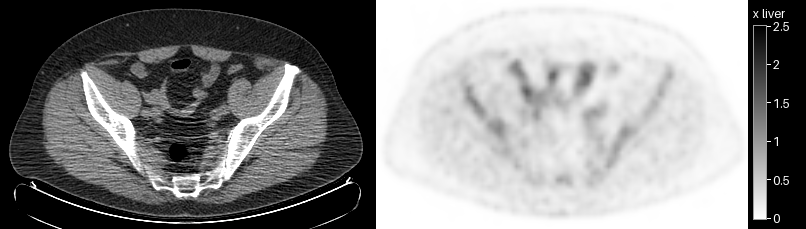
[18F]FDG PET/CT, axial view; left: CT; right: PET, darker meaning more uptake.
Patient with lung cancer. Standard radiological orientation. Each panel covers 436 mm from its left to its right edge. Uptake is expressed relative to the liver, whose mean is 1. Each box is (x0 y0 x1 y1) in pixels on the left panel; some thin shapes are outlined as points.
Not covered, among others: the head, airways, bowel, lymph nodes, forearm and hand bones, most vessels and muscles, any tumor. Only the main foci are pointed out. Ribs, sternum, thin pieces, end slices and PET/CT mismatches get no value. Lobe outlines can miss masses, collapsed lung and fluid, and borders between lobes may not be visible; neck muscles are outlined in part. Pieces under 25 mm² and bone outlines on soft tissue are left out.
The slice passes through the pelvis.
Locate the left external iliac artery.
At (220 105 227 112).
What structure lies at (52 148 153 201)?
Right gluteus maximus, mean uptake 0.3 times the liver's.
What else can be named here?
Left ilium: outline 286,65 294,66 298,70 292,78 284,110 262,130 227,178 226,158 234,129 242,120 259,115 267,107 283,81; mean uptake 0.7 times the liver's
Right iliopsoas: (89 69 139 116); mean uptake 0.4 times the liver's
Left external iliac vein: (212 109 224 119)
Left gluteus minimus: outline 295,78 301,82 301,98 297,111 282,125 268,131 268,126 288,105; mean uptake 0.3 times the liver's
Right gluteus medius: (45 85 117 156); mean uptake 0.3 times the liver's
Left gluteus medius: (259 85 323 153); mean uptake 0.3 times the liver's
Right gluteus minimus: outline 74,78 79,82 85,106 105,129 108,137 91,129 71,106 67,85; mean uptake 0.4 times the liver's
Left gluteus maximus: (221 151 314 199); mean uptake 0.3 times the liver's
Right external iliac vein: (149 108 159 117)
Sacrum: outline 223,158 225,178 218,187 202,188 196,196 176,196 167,188 156,189 148,173 157,175 167,184 174,177 198,174 198,182 202,184 209,178 207,173 214,170; mean uptake 0.5 times the liver's
Right ilium: outline 82,72 85,72 103,100 130,122 133,129 135,164 90,112; mean uptake 0.9 times the liver's
Left iliopsoas: (227 68 284 118); mean uptake 0.3 times the liver's
Right external iliac artery: (142 108 149 116)